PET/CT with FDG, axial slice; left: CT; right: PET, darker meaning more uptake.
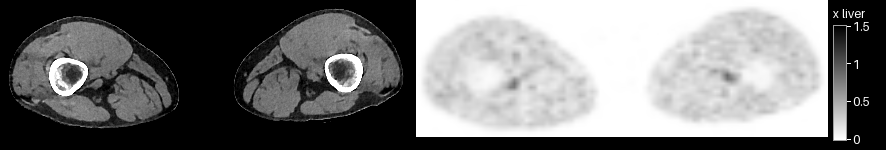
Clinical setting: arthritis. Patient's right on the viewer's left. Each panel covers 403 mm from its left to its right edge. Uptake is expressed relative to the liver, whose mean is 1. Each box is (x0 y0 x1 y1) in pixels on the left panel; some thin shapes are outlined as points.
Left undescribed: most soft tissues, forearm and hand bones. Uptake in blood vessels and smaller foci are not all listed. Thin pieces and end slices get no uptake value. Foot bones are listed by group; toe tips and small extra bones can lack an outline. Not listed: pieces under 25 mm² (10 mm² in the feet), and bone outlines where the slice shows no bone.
Thigh level.
Left femur (326 53 363 92): mean uptake 0.1 times the liver's. The right femur is at (49 56 88 95), mean uptake 0.1 times the liver's.